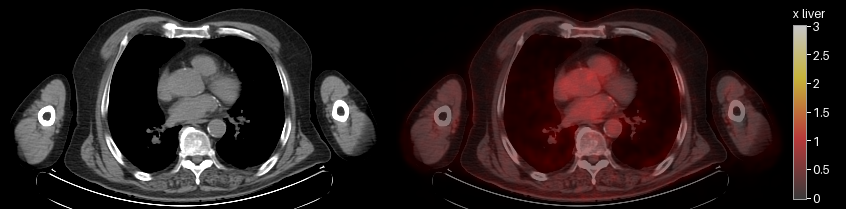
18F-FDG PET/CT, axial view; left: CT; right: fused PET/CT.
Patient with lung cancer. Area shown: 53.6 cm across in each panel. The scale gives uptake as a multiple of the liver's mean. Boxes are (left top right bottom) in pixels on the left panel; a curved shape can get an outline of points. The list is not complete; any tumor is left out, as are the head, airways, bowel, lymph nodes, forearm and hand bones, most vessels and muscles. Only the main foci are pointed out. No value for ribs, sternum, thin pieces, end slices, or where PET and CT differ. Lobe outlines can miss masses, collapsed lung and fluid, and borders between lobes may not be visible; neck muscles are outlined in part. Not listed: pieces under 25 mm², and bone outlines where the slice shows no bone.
The slice passes through the chest.
Structures:
- Left lower lobe: (216 88 283 167); mean uptake 0.3 times the liver's
- Right lower lobe: (109 112 180 171); mean uptake 0.4 times the liver's
- Right middle lobe: (109 50 177 120); mean uptake 0.2 times the liver's
- Left upper lobe: (203 36 281 104); mean uptake 0.2 times the liver's
- Right upper lobe: (124 36 182 53)
- Myocardium: (208 74 239 100)
- Left atrium: (171 93 215 120); mean uptake 0.8 times the liver's
- Right atrium: (155 68 170 100); mean uptake 0.6 times the liver's
- Right ventricle: (191 54 218 76); mean uptake 0.7 times the liver's
- Aorta: (169 68 201 95) and (207 119 226 137); mean uptake 0.8 times the liver's
- Left deep back muscles: (202 169 236 185); mean uptake 0.4 times the liver's
- Right deep back muscles: (161 171 193 187); mean uptake 0.4 times the liver's
- Left humerus: (332 100 348 121); mean uptake 0.2 times the liver's
- Right humerus: (38 106 55 126); mean uptake 0.2 times the liver's
- Sternum: (172 26 205 37)
- Vertebrae (parts of three levels): (181 128 209 155) and (200 160 210 165) and (184 161 193 164) and outline 210,162 211,164 204,168 197,177 189,168 183,166 184,163 194,166 202,166 and (196 178 198 183)
- Right ribs: (101 80 109 114) and outline 108,137 111,139 120,154 122,164 111,151 106,140 and (180 154 183 160) and (136 172 151 179)
- Left ribs: (277 66 287 93) and (281 120 290 144) and (211 152 213 159) and (256 156 276 175)